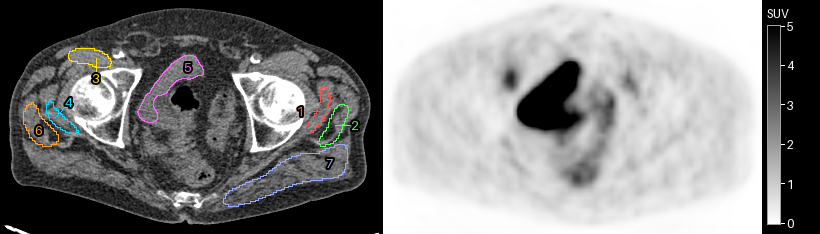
PET/CT with FDG, axial slice; left: CT; right: PET, darker meaning more uptake.
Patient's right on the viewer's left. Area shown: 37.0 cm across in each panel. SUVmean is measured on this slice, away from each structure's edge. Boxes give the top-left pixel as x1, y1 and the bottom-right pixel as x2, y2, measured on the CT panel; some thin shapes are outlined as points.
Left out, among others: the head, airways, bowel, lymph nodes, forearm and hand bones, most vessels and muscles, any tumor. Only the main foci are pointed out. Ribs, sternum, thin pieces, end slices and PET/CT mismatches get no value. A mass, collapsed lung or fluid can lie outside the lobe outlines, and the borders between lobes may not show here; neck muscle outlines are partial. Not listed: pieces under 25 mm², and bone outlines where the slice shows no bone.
Pelvis.
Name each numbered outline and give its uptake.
1: left gluteus minimus, SUVmean 0.8
2: left gluteus medius, SUVmean 0.8
3: right iliopsoas, SUVmean 1.0
4: right gluteus minimus
5: urinary bladder, peak above SUV 5, the top of the scale
6: right gluteus medius, SUVmean 1.0
7: left gluteus maximus, SUVmean 0.8
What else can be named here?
Left external iliac or femoral artery: x1=251 y1=53 x2=261 y2=63
Right external iliac or femoral artery: x1=112 y1=48 x2=122 y2=58
Left external iliac or femoral vein: x1=239 y1=59 x2=248 y2=70
Right external iliac or femoral vein: x1=122 y1=56 x2=131 y2=66
Right gluteus maximus: outline 35,148 93,159 150,188 158,196 158,203 148,203 125,190 90,178 45,172 32,161; SUVmean 0.8
Left iliopsoas: x1=259 y1=51 x2=305 y2=73; SUVmean 1.1
Left hip bone around the acetabulum: x1=232 y1=71 x2=301 y2=152; SUVmean 1.1
Right hip bone around the acetabulum: x1=79 y1=68 x2=141 y2=147; SUVmean 1.2
Sacrum: x1=172 y1=191 x2=204 y2=206
Left femur: x1=258 y1=78 x2=306 y2=125; SUVmean 0.6
Right femur: x1=68 y1=74 x2=116 y2=120; SUVmean 0.6